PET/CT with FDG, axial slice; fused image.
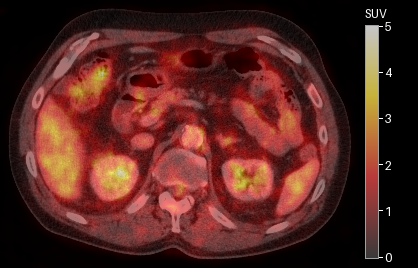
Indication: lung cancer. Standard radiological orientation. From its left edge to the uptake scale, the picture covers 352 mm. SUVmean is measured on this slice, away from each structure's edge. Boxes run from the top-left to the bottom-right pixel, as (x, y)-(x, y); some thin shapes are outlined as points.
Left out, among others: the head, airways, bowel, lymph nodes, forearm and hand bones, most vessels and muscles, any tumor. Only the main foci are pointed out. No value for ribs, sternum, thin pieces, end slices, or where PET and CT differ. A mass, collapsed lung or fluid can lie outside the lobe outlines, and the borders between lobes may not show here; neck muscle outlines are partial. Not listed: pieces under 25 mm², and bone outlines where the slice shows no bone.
Abdomen.
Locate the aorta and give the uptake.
At (181, 126)-(201, 148); SUVmean 2.1.
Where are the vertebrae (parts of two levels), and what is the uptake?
At (159, 192)-(168, 207) and (162, 195)-(189, 231); SUVmean 1.9.
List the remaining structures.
Right deep back muscles: (98, 208)-(168, 240); SUVmean 1.0
Right ribs: (55, 64)-(61, 76) and (32, 89)-(41, 108) and (27, 152)-(35, 177) and (129, 194)-(149, 211) and (67, 214)-(86, 224)
Inferior vena cava: (130, 134)-(154, 148); SUVmean 1.9
Left kidney: (221, 158)-(272, 200); SUVmean 2.2
Spleen: (276, 160)-(318, 214); SUVmean 2.2
Gallbladder: (53, 77)-(74, 96)
Left deep back muscles: (182, 209)-(254, 248); SUVmean 1.1
Right kidney: (92, 157)-(138, 200); SUVmean 2.8
Pancreas: (153, 88)-(205, 113) and (209, 92)-(217, 105); SUVmean 1.9
Left adrenal gland: (216, 134)-(240, 148)
Left ribs: (307, 84)-(322, 107) and (319, 126)-(326, 143) and (310, 180)-(323, 202) and (208, 205)-(232, 227) and (266, 223)-(286, 233)
Portal and splenic vein: (138, 114)-(158, 125) and (179, 100)-(205, 110)
Stomach: (126, 68)-(171, 100) and (175, 48)-(221, 71); SUVmean 1.2
Liver: (35, 95)-(86, 199) and (129, 46)-(152, 53); SUVmean 2.6
On PET there is increased uptake at (116, 168)-(124, 176), in or next to the right kidney (peak SUV 4.6 in this picture).